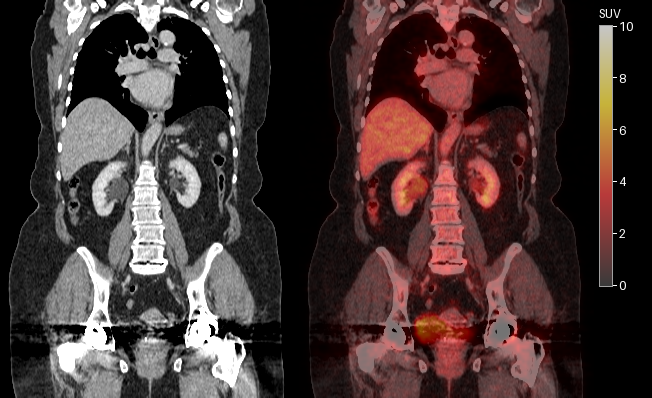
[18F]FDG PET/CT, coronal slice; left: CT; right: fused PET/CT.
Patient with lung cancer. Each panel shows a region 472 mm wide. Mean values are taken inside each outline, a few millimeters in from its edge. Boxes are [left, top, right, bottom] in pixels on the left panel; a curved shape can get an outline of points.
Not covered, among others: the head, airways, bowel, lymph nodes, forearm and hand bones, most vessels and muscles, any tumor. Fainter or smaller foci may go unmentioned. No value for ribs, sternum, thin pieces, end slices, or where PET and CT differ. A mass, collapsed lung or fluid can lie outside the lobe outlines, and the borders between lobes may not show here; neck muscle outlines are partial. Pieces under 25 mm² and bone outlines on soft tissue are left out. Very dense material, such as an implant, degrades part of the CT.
The plane lies in the middle of the trunk.
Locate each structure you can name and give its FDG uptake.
Anatomy and uptake:
- Left adrenal: [161, 143, 168, 151]
- Right adrenal: [122, 141, 130, 155]
- Left kidney: [167, 156, 201, 207]; mean SUV 3.9, similar to the liver
- Right kidney: [92, 161, 126, 217]; mean SUV 3.7, similar to the liver
- Liver: [60, 98, 133, 181]; mean SUV 3.9
- Lower lobe of the left lung: [165, 66, 228, 123]; mean SUV 0.4, well below the liver
- Lower lobe of the right lung: outline 76,64 91,64 100,69 111,83 120,84 123,88 126,88 129,102 136,105 147,115 142,129 137,129 125,115 102,97 82,98 67,114; mean SUV 0.8, well below the liver
- Middle lobe of the right lung: [92, 64, 120, 83]
- Upper lobe of the left lung: [158, 17, 218, 85]; mean SUV 0.8, well below the liver
- Upper lobe of the right lung: [76, 15, 147, 67]; mean SUV 0.7, well below the liver
- Pancreas: [182, 148, 197, 157]
- Spleen: [217, 133, 227, 151]
- Stomach with its contents: [167, 126, 183, 134]
- Left atrium: [133, 69, 169, 104]; mean SUV 2.5, below the liver
- Aorta: [141, 122, 161, 155] and [159, 30, 174, 44]; mean SUV 3.0, below the liver
- Portal or splenic vein: [178, 145, 187, 149]
- Pulmonary artery: [118, 62, 146, 74] and [158, 49, 173, 61]; mean SUV 2.8, below the liver
- Left gluteus medius: [209, 252, 250, 318]; mean SUV 1.1
- Right gluteus medius: [47, 253, 88, 320]; mean SUV 0.9
- Left gluteus minimus: outline 207,287 209,289 209,296 211,298 213,307 216,308 220,312 220,314 212,313 206,301
- Right gluteus minimus: [85, 293, 92, 318]
- Left psoas muscle: [159, 191, 185, 264]; mean SUV 1.1
- Left iliopsoas muscle: [188, 259, 201, 277]
- Right psoas muscle: [109, 197, 131, 262]; mean SUV 1.1
- Right iliopsoas muscle: [96, 259, 108, 275]
- Left pelvic bone: outline 213,242 218,242 221,249 213,257 204,276 202,294 209,313 216,317 216,326 215,328 210,324 209,326 202,326 197,334 199,336 199,344 186,346 184,336 186,335 190,311 186,289 188,288 188,282 195,280 200,275 205,264 206,253 and [173, 359, 181, 371]; mean SUV 1.3
- Right pelvic bone: [78, 246, 114, 350] and [120, 360, 126, 371]; mean SUV 1.3
- Sacrum: [130, 263, 164, 273]; mean SUV 2.9
- Left clavicle: [191, 0, 202, 7]
- Right clavicle: [95, 0, 105, 7]
- Left femur: [213, 338, 244, 388] and [197, 323, 213, 343]; mean SUV 1.2
- Right femur: [57, 342, 75, 373]; mean SUV 0.8
- Left humerus: [216, 0, 241, 14]; mean SUV 0.7
- Right humerus: [64, 0, 81, 12]; mean SUV 0.9
- Left scapula: [216, 8, 231, 23] and [201, 2, 208, 12]; mean SUV 1.7
- Right scapula: [67, 6, 86, 35] and [90, 2, 97, 12] and [58, 75, 60, 87]; mean SUV 1.6
- Vertebrae (parts of 9 levels): [135, 0, 140, 1] and [158, 0, 164, 3] and [127, 0, 159, 20] and [140, 19, 154, 31] and [143, 161, 149, 162] and [136, 167, 157, 183] and [133, 188, 158, 204] and [132, 207, 161, 224] and [134, 225, 164, 243] and [131, 244, 165, 262]; mean SUV 3.1
- Right ribs: [117, 2, 132, 10] and [90, 21, 99, 27] and [78, 38, 83, 44] and [73, 53, 77, 59] and [70, 68, 74, 74] and [68, 83, 70, 89] and [66, 98, 69, 106] and [62, 116, 64, 127] and [57, 143, 61, 151] and [57, 171, 59, 179]
- Left ribs: [163, 8, 187, 18] and [202, 28, 208, 35] and [214, 45, 218, 52] and [219, 60, 224, 67] and [222, 75, 226, 82] and [226, 90, 230, 98] and [228, 107, 232, 115] and [231, 126, 234, 134] and [233, 148, 236, 157] and [233, 175, 235, 183]